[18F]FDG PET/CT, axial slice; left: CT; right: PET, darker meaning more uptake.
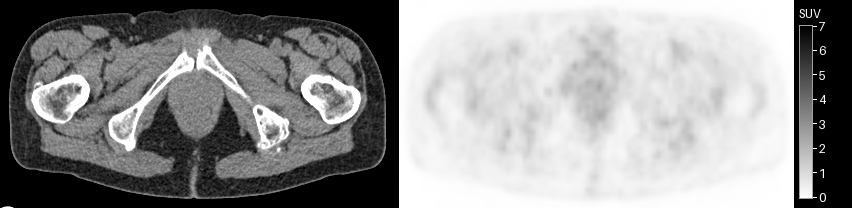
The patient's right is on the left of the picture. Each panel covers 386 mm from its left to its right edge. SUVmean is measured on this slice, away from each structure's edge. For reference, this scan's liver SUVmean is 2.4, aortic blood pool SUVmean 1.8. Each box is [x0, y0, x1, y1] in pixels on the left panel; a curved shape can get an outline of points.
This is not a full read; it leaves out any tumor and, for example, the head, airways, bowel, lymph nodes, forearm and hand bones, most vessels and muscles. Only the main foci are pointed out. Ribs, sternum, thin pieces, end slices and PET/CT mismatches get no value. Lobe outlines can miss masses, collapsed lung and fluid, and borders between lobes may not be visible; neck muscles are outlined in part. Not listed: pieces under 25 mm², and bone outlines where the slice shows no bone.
Pelvis.
Left gluteus maximus [218, 130, 351, 178]: mean SUV 0.6. The right gluteus maximus is at [41, 130, 169, 175], mean SUV 0.6. Left iliopsoas muscle [290, 51, 316, 73]: mean SUV 0.8. The right iliopsoas muscle is at [78, 53, 102, 76], mean SUV 1.0. Left ischium and pubis outline 203,45 209,46 252,105 265,106 288,120 288,135 276,146 258,147 261,136 252,108 216,75 198,69 198,50: mean SUV 1.2. Right ischium and pubis, outline 183,51 192,59 191,69 169,79 143,106 134,128 134,147 127,150 122,142 110,135 110,119 136,105, mean SUV 1.2. Left femur [301, 74, 360, 123]: mean SUV 0.8. The right femur is at [31, 74, 89, 123], mean SUV 0.8.